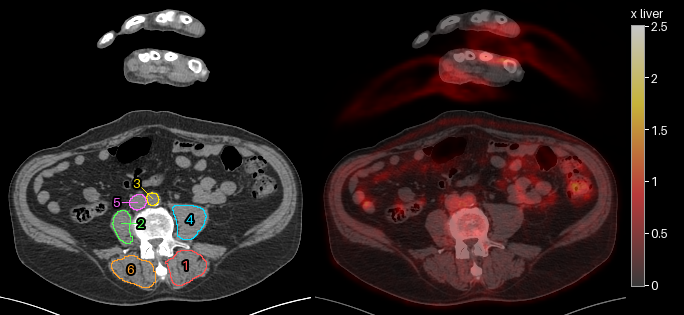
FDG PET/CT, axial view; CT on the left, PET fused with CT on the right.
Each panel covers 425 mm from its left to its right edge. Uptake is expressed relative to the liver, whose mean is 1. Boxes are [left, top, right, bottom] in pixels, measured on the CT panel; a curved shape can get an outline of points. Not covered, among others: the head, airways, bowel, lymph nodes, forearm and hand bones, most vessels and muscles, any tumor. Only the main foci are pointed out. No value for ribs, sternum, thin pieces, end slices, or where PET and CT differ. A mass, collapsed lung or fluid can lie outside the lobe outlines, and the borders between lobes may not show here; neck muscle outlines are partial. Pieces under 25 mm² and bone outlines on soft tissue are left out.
The slice passes through the abdomen.
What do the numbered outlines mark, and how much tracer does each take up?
1: left deep back muscles, mean uptake 0.2 times the liver's
2: right psoas, mean uptake 0.3 times the liver's
3: aorta, mean uptake 0.8 times the liver's
4: left psoas, mean uptake 0.2 times the liver's
5: inferior vena cava, mean uptake 0.7 times the liver's
6: right deep back muscles, mean uptake 0.3 times the liver's
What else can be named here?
Vertebrae (parts of two levels): [135, 208, 189, 258] and [159, 247, 167, 254] and [146, 249, 153, 258] and [156, 263, 166, 278]; mean uptake 0.6 times the liver's